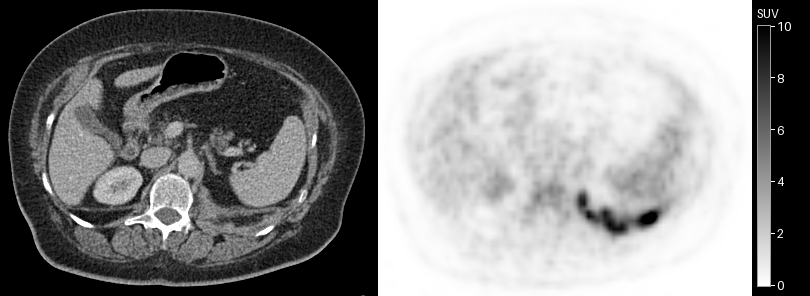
[18F]FDG PET/CT, axial slice; left: CT; right: PET, darker meaning more uptake.
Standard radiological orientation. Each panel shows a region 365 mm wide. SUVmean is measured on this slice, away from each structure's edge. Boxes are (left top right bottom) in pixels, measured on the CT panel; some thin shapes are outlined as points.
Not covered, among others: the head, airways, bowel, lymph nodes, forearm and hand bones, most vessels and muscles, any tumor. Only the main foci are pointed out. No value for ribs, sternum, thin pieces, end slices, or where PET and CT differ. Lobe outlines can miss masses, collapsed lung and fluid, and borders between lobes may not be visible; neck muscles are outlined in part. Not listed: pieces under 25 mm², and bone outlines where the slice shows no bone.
The slice passes through the abdomen.
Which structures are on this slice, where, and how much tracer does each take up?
Anatomy and uptake:
- Left adrenal: (205 145 220 173)
- Gallbladder: outline 79,105 89,105 98,121 115,134 118,144 114,144 104,133 80,126 74,116 74,110; mean SUV 1.6
- Right kidney: (93 167 143 204); mean SUV 2.9
- Liver: (48 79 113 204) and (114 65 161 86); mean SUV 2.0
- Pancreas: (151 111 170 143) and (210 130 230 149) and (147 117 153 129); mean SUV 1.4
- Spleen: (230 116 306 206); mean SUV 3.0 away from the focus
- Stomach with its contents: (124 51 227 118); mean SUV 1.0
- Aorta: (177 151 200 176); mean SUV 2.1
- IVC: (141 147 169 167); mean SUV 2.1
- Portal or splenic vein: (165 120 183 136) and (224 147 243 155)
- Left paraspinal muscles: (170 230 241 261); mean SUV 1.1
- Right paraspinal muscles: (80 228 158 256); mean SUV 1.1
- Vertebra: (125 175 193 240); mean SUV 3.7
- Right ribs: (47 114 52 126) and (42 173 50 192) and (70 214 90 226)
- Left ribs: (299 190 306 199) and (258 227 272 235)
A focus of increased uptake lies over the spleen, at (243 173 262 195); SUV up to 4.7 here.
There is also increased uptake at (196 190 289 236) (peak above the display maximum of SUV 10).